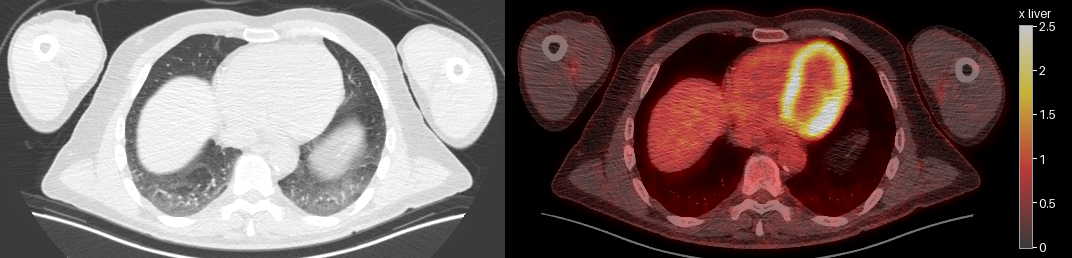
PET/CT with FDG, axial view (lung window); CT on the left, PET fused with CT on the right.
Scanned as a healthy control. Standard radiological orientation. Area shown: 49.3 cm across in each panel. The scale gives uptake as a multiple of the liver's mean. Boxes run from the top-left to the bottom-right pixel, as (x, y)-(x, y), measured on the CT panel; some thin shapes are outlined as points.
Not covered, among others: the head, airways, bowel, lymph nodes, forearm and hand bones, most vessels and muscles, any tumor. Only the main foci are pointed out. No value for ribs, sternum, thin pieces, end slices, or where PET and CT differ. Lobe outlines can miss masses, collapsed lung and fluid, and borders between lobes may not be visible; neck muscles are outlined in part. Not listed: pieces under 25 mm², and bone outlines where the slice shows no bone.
Lower chest and upper abdomen.
Liver, (143, 83)-(211, 165), here 0.9 times the whole liver's mean. Left lower lobe, (278, 106)-(386, 216), mean uptake 0.3 times the liver's. Right lower lobe (125, 103)-(241, 216): mean uptake 0.3 times the liver's. The right middle lobe is at (133, 34)-(245, 103), mean uptake 0.2 times the liver's. Left upper lobe, outline (323, 38) (347, 49) (359, 60) (370, 77) (382, 108) (357, 105) (338, 113) (346, 94) (343, 72) (337, 58) (322, 42) (318, 42), mean uptake 0.2 times the liver's. The myocardium is at outline (305, 45) (320, 45) (337, 62) (341, 75) (340, 98) (323, 129) (310, 137) (294, 138) (285, 132) (309, 127) (330, 100) (333, 79) (328, 62) (316, 52) (302, 55) (296, 62) (286, 91) (276, 102) (273, 121) (268, 117) (265, 104) (287, 62), mean uptake 2.1 times the liver's. Right atrium (217, 76)-(261, 135): mean uptake 0.9 times the liver's. Left ventricle, (274, 53)-(332, 131), mean uptake 1.3 times the liver's. The right ventricle is at (227, 44)-(304, 108), mean uptake 0.9 times the liver's. Aorta, (271, 146)-(297, 174), mean uptake 0.8 times the liver's. The inferior vena cava is at (225, 132)-(256, 146). The left deep back muscles are at (256, 213)-(303, 234), mean uptake 0.3 times the liver's. The right deep back muscles are at (201, 212)-(246, 232), mean uptake 0.3 times the liver's. Left humerus, (446, 57)-(469, 82), mean uptake 0.1 times the liver's. The right humerus is at (33, 35)-(58, 60), mean uptake 0.1 times the liver's. Sternum at (243, 28)-(278, 41). The vertebrae (parts of two levels) are at (233, 155)-(272, 194) and (222, 199)-(281, 220) and (247, 222)-(253, 234), mean uptake 0.7 times the liver's. Right ribs: (133, 64)-(150, 95) and (116, 118)-(124, 138) and (114, 145)-(126, 168) and (124, 178)-(139, 203) and (159, 216)-(192, 226). Left ribs: (370, 72)-(387, 106) and (387, 127)-(393, 151) and (378, 158)-(389, 177) and (353, 189)-(373, 212) and (305, 216)-(338, 225).